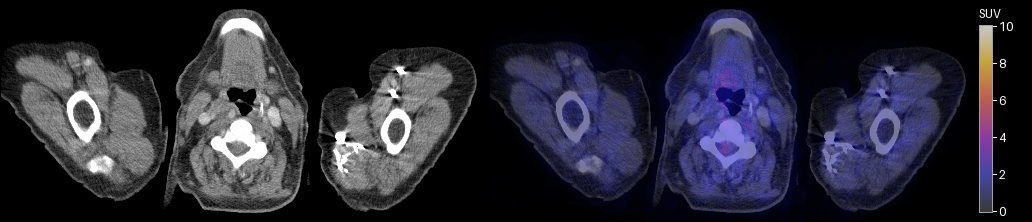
[18F]FDG PET/CT, axial view; CT on the left, PET fused with CT on the right.
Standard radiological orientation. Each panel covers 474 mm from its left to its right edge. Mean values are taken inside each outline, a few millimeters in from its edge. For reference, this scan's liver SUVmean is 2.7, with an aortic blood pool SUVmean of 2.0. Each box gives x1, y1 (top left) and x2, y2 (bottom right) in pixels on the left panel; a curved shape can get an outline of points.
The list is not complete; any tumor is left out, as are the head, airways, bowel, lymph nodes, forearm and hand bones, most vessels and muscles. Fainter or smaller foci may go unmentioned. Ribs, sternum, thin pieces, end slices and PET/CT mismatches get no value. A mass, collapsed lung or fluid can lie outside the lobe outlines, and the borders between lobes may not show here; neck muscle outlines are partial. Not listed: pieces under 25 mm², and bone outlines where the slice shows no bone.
Level of the middle cervical spine.
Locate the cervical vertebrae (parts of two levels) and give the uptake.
At x1=231 y1=120 x2=251 y2=132 and outline 228,131 236,138 226,141 225,146 235,157 243,156 251,149 251,145 240,138 251,134 255,144 265,147 265,155 251,156 235,167 232,160 212,147 211,143 214,137 223,139; SUVmean 1.8.
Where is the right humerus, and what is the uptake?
At x1=67 y1=91 x2=100 y2=142; SUVmean 1.1.
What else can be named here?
Right scapula: x1=87 y1=157 x2=111 y2=172
Left humerus: x1=381 y1=108 x2=410 y2=154; SUVmean 1.1